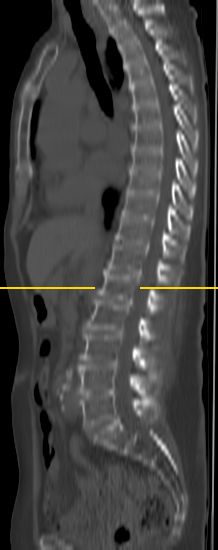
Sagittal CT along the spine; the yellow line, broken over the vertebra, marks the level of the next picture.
Level: L1.
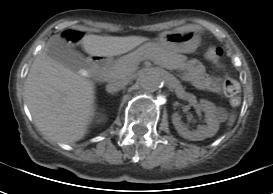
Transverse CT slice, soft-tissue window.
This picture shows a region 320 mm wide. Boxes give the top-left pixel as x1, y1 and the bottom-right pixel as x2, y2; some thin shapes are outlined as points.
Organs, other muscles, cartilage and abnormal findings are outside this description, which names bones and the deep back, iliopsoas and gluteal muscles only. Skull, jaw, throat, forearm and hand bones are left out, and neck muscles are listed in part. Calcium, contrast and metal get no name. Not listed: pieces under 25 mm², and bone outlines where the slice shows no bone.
[{"structure": "part of T12", "location": "x1=133 y1=155 x2=138 y2=161 and x1=125 y1=139 x2=132 y2=143"}, {"structure": "L1 vertebra", "location": "x1=118 y1=95 x2=166 y2=148"}, {"structure": "left 9th rib", "location": "x1=240 y1=72 x2=245 y2=82"}, {"structure": "left 10th rib", "location": "x1=241 y1=102 x2=246 y2=114"}, {"structure": "left 11th rib", "location": "x1=212 y1=137 x2=223 y2=145"}, {"structure": "right 9th rib", "location": "x1=21 y1=64 x2=26 y2=76"}, {"structure": "right 10th rib", "location": "x1=24 y1=106 x2=30 y2=119"}, {"structure": "right 11th rib", "location": "x1=59 y1=144 x2=70 y2=149"}, {"structure": "right 12th rib", "location": "x1=91 y1=137 x2=103 y2=141"}, {"structure": "left deep back muscles", "location": "x1=143 y1=144 x2=198 y2=168"}, {"structure": "right deep back muscles", "location": "x1=78 y1=143 x2=129 y2=162"}, {"structure": "left psoas", "location": "x1=162 y1=114 x2=166 y2=129"}]